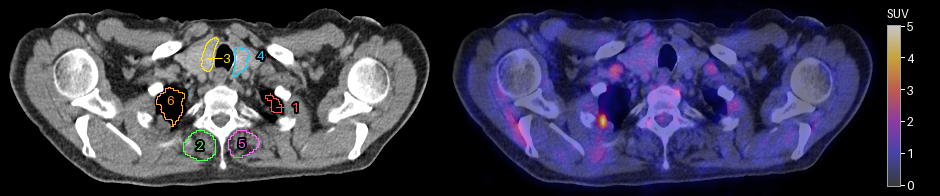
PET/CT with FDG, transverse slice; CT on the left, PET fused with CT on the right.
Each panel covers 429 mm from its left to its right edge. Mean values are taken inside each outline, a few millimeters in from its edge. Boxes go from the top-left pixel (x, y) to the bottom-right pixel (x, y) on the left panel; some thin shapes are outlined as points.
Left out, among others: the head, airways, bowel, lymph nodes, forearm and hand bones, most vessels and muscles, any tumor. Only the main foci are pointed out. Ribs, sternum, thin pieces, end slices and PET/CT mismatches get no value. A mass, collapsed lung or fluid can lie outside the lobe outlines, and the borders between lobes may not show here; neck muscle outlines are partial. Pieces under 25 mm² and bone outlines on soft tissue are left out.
The slice passes through the thoracic inlet.
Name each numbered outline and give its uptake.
1: left upper lobe
2: right deep back muscles, SUVmean 0.8
3: right thyroid lobe, SUVmean 1.1
4: left thyroid lobe, SUVmean 0.9
5: left deep back muscles, SUVmean 0.7
6: right upper lobe
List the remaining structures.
Left clavicle: (267, 44) to (293, 65); SUVmean 0.7
Right clavicle: (152, 41) to (181, 59); SUVmean 0.6
Left humerus: (347, 58) to (390, 105); SUVmean 0.3
Right humerus: (53, 49) to (97, 99); SUVmean 0.5
Left scapula: outline (346, 91) (371, 106) (357, 118) (366, 126) (367, 134) (359, 154) (353, 158) (349, 154) (356, 139) (354, 123) (347, 118) (338, 123) (327, 117) (331, 107) (344, 101); SUVmean 0.6
Right scapula: outline (95, 88) (102, 99) (114, 102) (116, 112) (112, 116) (94, 114) (89, 118) (86, 132) (94, 153) (92, 156) (84, 153) (83, 142) (75, 127) (76, 120) (85, 112) (71, 100); SUVmean 0.8
Vertebrae (parts of two levels): (205, 85) to (236, 106) and outline (207, 105) (214, 110) (233, 108) (237, 115) (252, 122) (252, 126) (234, 127) (224, 138) (222, 147) (219, 138) (209, 129) (193, 124) (202, 117); SUVmean 1.5
Right ribs: (148, 84) to (162, 95) and (189, 102) to (202, 113) and (137, 113) to (152, 126)
Left ribs: (274, 87) to (289, 100) and (239, 105) to (257, 117) and (279, 118) to (295, 129)
There is a focus of increased uptake in the lower neck or upper chest, right of the midline, next to the right upper lobe (peak SUV 4.9 in this picture), at (155, 115) to (162, 126).